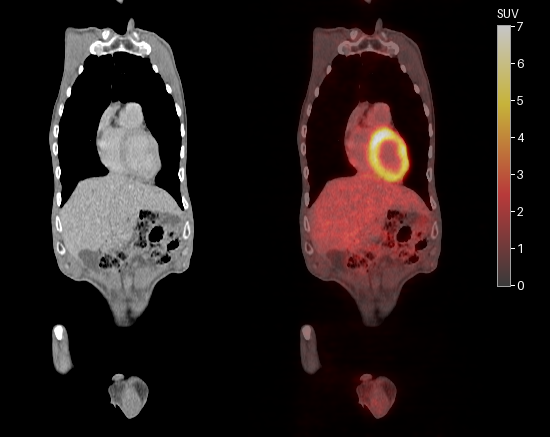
PET/CT with FDG, coronal slice; CT on the left, PET fused with CT on the right.
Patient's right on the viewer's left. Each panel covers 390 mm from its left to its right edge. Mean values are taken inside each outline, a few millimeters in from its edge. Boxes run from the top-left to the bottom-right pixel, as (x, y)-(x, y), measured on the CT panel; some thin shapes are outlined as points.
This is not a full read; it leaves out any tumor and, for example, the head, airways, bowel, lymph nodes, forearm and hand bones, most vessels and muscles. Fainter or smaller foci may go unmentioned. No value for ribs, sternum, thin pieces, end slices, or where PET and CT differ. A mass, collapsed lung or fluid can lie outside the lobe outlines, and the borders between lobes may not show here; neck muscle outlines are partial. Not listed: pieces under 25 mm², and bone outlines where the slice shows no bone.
The plane lies in the front part of the trunk.
The gallbladder is at (79, 249)-(98, 265). The liver is at (60, 173)-(175, 256), SUVmean 2.0. Left lower lobe (156, 158)-(181, 205): SUVmean 0.4. Right lower lobe (58, 146)-(107, 203): SUVmean 0.3. The right middle lobe is at (58, 114)-(100, 160), SUVmean 0.3. The left upper lobe is at (113, 53)-(180, 166), SUVmean 0.3. The right upper lobe is at (61, 54)-(112, 117), SUVmean 0.3. Pancreas, (108, 218)-(136, 248), SUVmean 1.9. Myocardium outline (132, 128) (151, 131) (159, 143) (161, 168) (150, 179) (143, 179) (134, 175) (127, 168) (124, 160) (122, 143) (125, 133): SUVmean 6.0. Right atrium (94, 109)-(111, 147): SUVmean 1.2. Left ventricle, (132, 135)-(157, 175), SUVmean 2.6. Right ventricle (99, 109)-(143, 173): SUVmean 1.9. Portal and splenic vein at (103, 210)-(108, 215). Pulmonary artery: (125, 101)-(142, 113). Right ilium at (54, 324)-(61, 338). Right clavicle: (102, 32)-(108, 38). Sternum: (102, 38)-(139, 53). Right ribs: (89, 43)-(94, 53) and (78, 66)-(82, 74) and (66, 88)-(69, 97) and (58, 105)-(62, 115) and (54, 126)-(57, 136) and (52, 143)-(56, 153) and (56, 167)-(59, 177) and (56, 193)-(60, 203) and (56, 216)-(60, 230) and (56, 242)-(63, 252). Left ribs: (146, 45)-(149, 53) and (153, 66)-(157, 72) and (166, 84)-(170, 93) and (176, 105)-(180, 115) and (181, 124)-(183, 134) and (181, 146)-(183, 157) and (179, 167)-(182, 179) and (182, 197)-(187, 207) and (184, 221)-(189, 235).